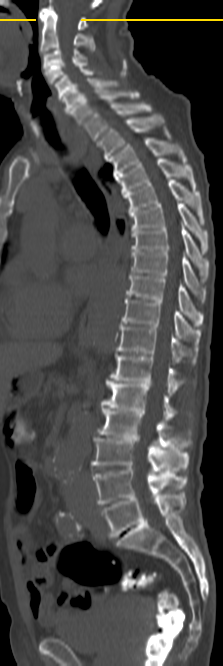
The yellow line on this side view shows where the following axial slice lies.
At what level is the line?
The line crosses the front arch of C1, the atlas.
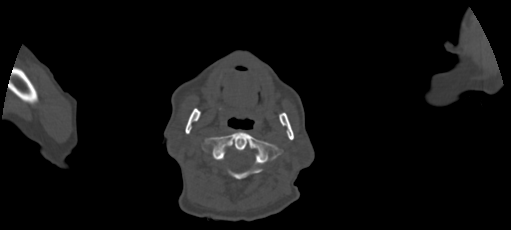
CT, axial slice, bone window.
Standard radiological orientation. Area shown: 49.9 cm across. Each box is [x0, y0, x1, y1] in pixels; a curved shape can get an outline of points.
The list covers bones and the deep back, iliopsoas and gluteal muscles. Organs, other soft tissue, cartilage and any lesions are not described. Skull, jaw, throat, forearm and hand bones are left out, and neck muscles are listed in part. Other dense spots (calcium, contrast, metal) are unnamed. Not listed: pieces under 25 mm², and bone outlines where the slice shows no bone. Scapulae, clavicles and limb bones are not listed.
C1: outline 237,132 245,132 282,151 276,158 257,162 258,149 251,147 245,136 235,136 231,145 223,148 222,158 217,159 212,154 212,146 204,144 204,139 209,137 and [229, 169, 262, 178]. Part of C2 at [235, 137, 247, 150].